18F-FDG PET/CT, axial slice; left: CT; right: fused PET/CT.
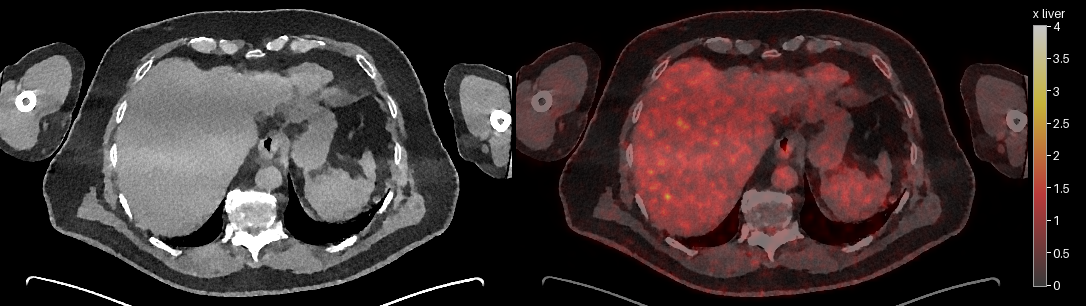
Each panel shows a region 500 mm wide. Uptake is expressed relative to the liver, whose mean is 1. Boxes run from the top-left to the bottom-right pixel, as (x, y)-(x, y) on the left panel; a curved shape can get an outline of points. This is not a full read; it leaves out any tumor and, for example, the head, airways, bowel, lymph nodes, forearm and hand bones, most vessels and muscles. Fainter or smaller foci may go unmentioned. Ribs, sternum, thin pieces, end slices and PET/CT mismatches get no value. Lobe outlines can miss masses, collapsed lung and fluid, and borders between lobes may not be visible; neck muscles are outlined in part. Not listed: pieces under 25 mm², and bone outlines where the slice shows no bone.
Lower chest and upper abdomen.
| Structure | Location | Uptake |
|---|---|---|
| liver | (116, 57)-(312, 237) | mean uptake on this slice 1.0 times the whole liver's mean |
| left lower lobe | outline (290, 188) (301, 213) (316, 225) (343, 226) (375, 209) (377, 211) (361, 230) (334, 242) (312, 244) (296, 237) (285, 225) | mean uptake 0.2 times the liver's |
| right lower lobe | outline (219, 208) (220, 230) (209, 242) (194, 247) (173, 244) (176, 238) (185, 238) (200, 231) | - |
| spleen | (305, 151)-(377, 221) | mean uptake 0.8 times the liver's |
| stomach | (288, 102)-(340, 171) | mean uptake 0.6 times the liver's |
| right ventricle | (289, 64)-(330, 89) | mean uptake 1.0 times the liver's |
| aorta | (255, 165)-(281, 188) | mean uptake 1.0 times the liver's |
| inferior vena cava | (236, 137)-(254, 158) | - |
| left deep back muscles | (261, 244)-(317, 269) | mean uptake 0.3 times the liver's |
| right deep back muscles | (184, 246)-(248, 273) | mean uptake 0.4 times the liver's |
| left humerus | (491, 109)-(511, 131) | mean uptake 0.1 times the liver's |
| right humerus | (15, 89)-(36, 111) | mean uptake 0.2 times the liver's |
| sternum | (247, 50)-(263, 56) | - |
| vertebrae (parts of two levels) | (226, 191)-(274, 242) and outline (269, 237) (277, 239) (260, 248) (257, 254) (260, 264) (252, 264) (252, 254) (247, 248) (233, 242) (236, 238) (243, 238) (254, 243) | - |
| right ribs | (135, 61)-(151, 80) and (117, 101)-(125, 122) and (111, 144)-(116, 166) and (120, 195)-(131, 217) and (223, 227)-(231, 240) and (151, 238)-(180, 256) | - |
| left ribs | (357, 55)-(374, 77) and (388, 97)-(396, 117) and (395, 144)-(400, 163) and (380, 192)-(391, 213) and (277, 225)-(284, 235) and (326, 237)-(356, 251) | - |